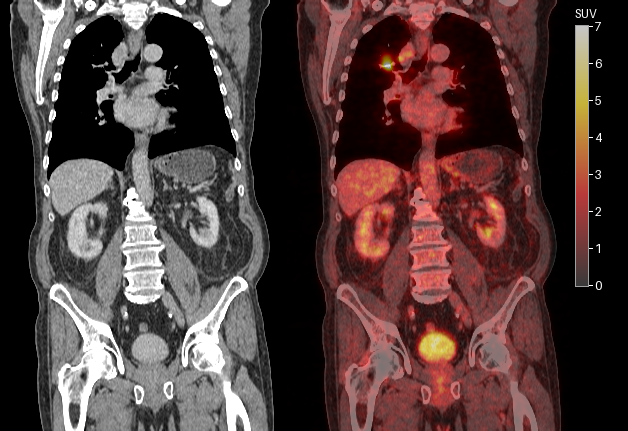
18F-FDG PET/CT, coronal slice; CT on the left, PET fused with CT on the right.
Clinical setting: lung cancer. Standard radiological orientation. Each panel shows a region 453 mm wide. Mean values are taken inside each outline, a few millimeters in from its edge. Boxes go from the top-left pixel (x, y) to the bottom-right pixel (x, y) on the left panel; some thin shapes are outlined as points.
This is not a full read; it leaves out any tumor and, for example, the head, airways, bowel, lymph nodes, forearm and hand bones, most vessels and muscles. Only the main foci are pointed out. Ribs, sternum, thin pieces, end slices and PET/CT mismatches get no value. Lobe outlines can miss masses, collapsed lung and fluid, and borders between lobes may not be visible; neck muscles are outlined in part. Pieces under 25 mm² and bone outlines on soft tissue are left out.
The plane lies in the middle of the trunk.
Anatomy and uptake:
- Left adrenal gland: (163, 180) to (171, 190)
- Right adrenal gland: (106, 180) to (113, 190)
- Urinary bladder: outline (165, 347) (167, 349) (167, 353) (161, 361) (159, 361) (158, 363) (147, 363) (149, 360) (156, 360) (160, 355) (158, 350) (159, 349) (161, 352); peak SUV 5.1 in this picture
- Left kidney: (189, 197) to (218, 246); SUVmean about 2.7
- Right kidney: (67, 202) to (106, 258); SUVmean about 3.1
- Liver: (49, 159) to (113, 215); SUVmean about 2.6
- Left lower lobe: (148, 94) to (235, 156); SUVmean about 0.3
- Right lower lobe: (47, 86) to (133, 177); SUVmean about 0.4
- Left upper lobe: (146, 13) to (220, 110); SUVmean about 0.5
- Right upper lobe: (59, 17) to (121, 91) and (107, 64) to (113, 68); SUVmean about 0.6
- Pancreas: (204, 189) to (209, 190)
- Stomach: (154, 150) to (215, 185); SUVmean about 1.5
- Myocardium: (163, 112) to (167, 119) and (162, 122) to (166, 126)
- Left atrium: (116, 94) to (157, 126); SUVmean about 2.1
- Aorta: (132, 150) to (150, 201) and (144, 45) to (162, 61); SUVmean about 2.2
- Left iliac vein: outline (163, 290) (170, 292) (176, 306) (182, 313) (184, 321) (181, 327) (177, 323) (172, 309) (166, 303) (163, 303); SUVmean about 1.7
- Portal and splenic vein: (189, 184) to (206, 192)
- Pulmonary artery: (146, 67) to (162, 80) and (104, 86) to (122, 95); SUVmean about 1.7
- Left gluteus medius: (237, 294) to (253, 344); SUVmean about 0.9
- Right gluteus medius: (49, 304) to (64, 368); SUVmean about 0.9
- Left gluteus minimus: (223, 302) to (237, 349); SUVmean about 1.0
- Right gluteus minimus: (61, 309) to (78, 361); SUVmean about 1.1
- Left iliopsoas: outline (163, 232) (190, 262) (201, 298) (207, 290) (217, 287) (226, 281) (223, 295) (217, 303) (203, 318) (194, 323) (188, 321) (181, 302) (168, 280) and (219, 379) to (225, 387); SUVmean about 1.2
- Right iliopsoas: (69, 230) to (121, 321); SUVmean about 1.1
- Left ilium and acetabulum: outline (235, 275) (239, 275) (245, 281) (246, 288) (238, 291) (227, 305) (217, 328) (217, 342) (213, 344) (204, 342) (194, 349) (190, 348) (187, 352) (187, 363) (184, 366) (181, 361) (181, 350) (185, 335) (193, 324) (205, 319) (210, 314) (210, 311) (221, 299) (224, 290); SUVmean about 1.1
- Left pubic bone: (163, 380) to (171, 398); SUVmean about 1.6
- Right ilium and acetabulum: outline (55, 283) (59, 283) (69, 292) (70, 299) (87, 317) (103, 322) (108, 326) (115, 346) (119, 350) (123, 367) (121, 374) (114, 357) (108, 357) (100, 351) (85, 353) (83, 349) (84, 339) (73, 317) (64, 306) (50, 297) (50, 289); SUVmean about 1.2
- Right inferior pubic (ischiopubic) ramus: (134, 384) to (143, 404); SUVmean about 1.5
- Right acetabulum: (113, 369) to (115, 374)
- Sacrum: (127, 294) to (158, 303); SUVmean about 1.2
- Left clavicle: (176, 0) to (184, 5)
- Right clavicle: (85, 0) to (94, 8)
- Left femur: (192, 341) to (223, 374) and (223, 379) to (250, 430); SUVmean about 0.7
- Right femur: (58, 349) to (112, 430); SUVmean about 0.8
- Left humerus: (211, 0) to (230, 5)
- Right humerus: (34, 0) to (64, 14); SUVmean about 0.6
- Right scapula: outline (57, 11) (62, 11) (62, 16) (55, 26) (50, 39) (40, 81) (42, 102) (38, 104) (35, 73) (44, 25) (42, 15) (43, 13) (49, 15) and (74, 0) to (81, 6); SUVmean about 1.2
- Vertebrae (parts of 8 levels): (109, 0) to (113, 3) and (132, 2) to (137, 5) and (123, 4) to (145, 21) and (129, 22) to (141, 27) and (124, 189) to (136, 200) and (123, 201) to (150, 220) and (122, 225) to (158, 246) and (123, 245) to (162, 269) and (124, 270) to (162, 289); SUVmean about 2.2
- Right ribs: (97, 4) to (115, 14) and (75, 26) to (84, 33) and (63, 39) to (69, 48) and (57, 56) to (63, 65) and (54, 73) to (59, 81) and (52, 90) to (56, 100) and (49, 111) to (55, 121) and (45, 131) to (51, 143) and (43, 157) to (47, 168) and (45, 186) to (48, 194) and (49, 214) to (53, 220)
- Left ribs: outline (155, 2) (159, 7) (166, 7) (172, 11) (173, 9) (177, 13) (180, 13) (180, 16) (174, 16) (173, 14) (169, 14) (164, 10) (156, 10) (155, 12) (153, 10) (148, 10) (148, 7) and (193, 22) to (202, 29) and (206, 37) to (211, 44) and (210, 49) to (216, 59) and (214, 66) to (220, 76) and (220, 84) to (225, 95) and (224, 107) to (231, 119) and (231, 129) to (237, 140) and (235, 159) to (239, 170) and (238, 186) to (242, 194)
On PET there is increased uptake at (132, 332) to (166, 359), in or next to the urinary bladder (peak SUV 6.3 in this picture). Increased uptake in or close to the left kidney lies at (197, 229) to (203, 235) and (204, 204) to (208, 207); brightest of these: peak SUV 5.1 in this picture. On PET there is increased uptake at (74, 229) to (77, 233), (75, 223) to (77, 226) and (79, 212) to (80, 215), in or next to the right kidney (brightest of these: peak SUV 4.5 in this picture).
Focal uptake in the right lung field, in or next to the right upper lobe, at (94, 56) to (105, 70): peak over SUV 7, where the scale ends. A focus of increased uptake lies in the chest, right of the midline, next to the right upper lobe, at (110, 51) to (123, 61); peak SUV 4.4 in this picture.